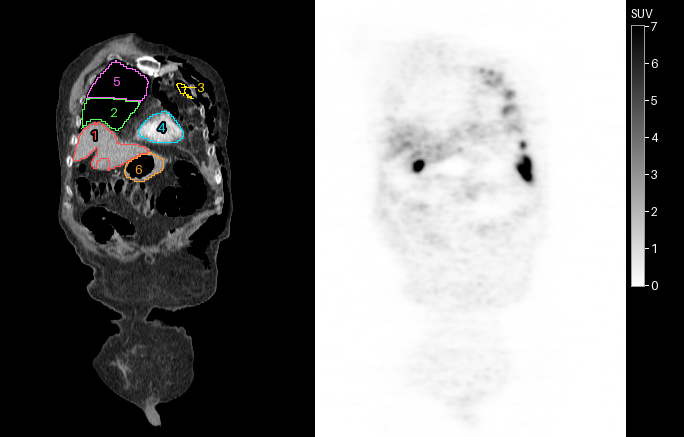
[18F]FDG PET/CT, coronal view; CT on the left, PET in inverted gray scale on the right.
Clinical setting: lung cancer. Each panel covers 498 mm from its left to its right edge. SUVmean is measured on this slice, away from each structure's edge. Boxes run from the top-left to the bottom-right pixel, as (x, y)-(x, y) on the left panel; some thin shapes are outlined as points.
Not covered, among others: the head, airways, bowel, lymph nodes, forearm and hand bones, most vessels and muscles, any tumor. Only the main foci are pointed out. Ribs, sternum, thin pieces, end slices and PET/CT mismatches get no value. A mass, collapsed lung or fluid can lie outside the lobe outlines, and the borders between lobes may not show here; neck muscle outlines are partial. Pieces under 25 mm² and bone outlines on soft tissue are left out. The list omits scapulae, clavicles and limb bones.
The plane lies in the front part of the trunk.
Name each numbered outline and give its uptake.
1: liver, SUVmean 1.9
2: right middle lobe, SUVmean 0.3, well below the liver
3: left upper lobe
4: right ventricle, SUVmean 1.2, below the liver
5: right upper lobe, SUVmean 0.3, well below the liver
6: stomach, SUVmean 0.2, well below the liver
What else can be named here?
Sternum: (137, 56)-(159, 76)
Right ribs: (80, 96)-(85, 102) and (76, 116)-(80, 127) and (71, 137)-(76, 143) and (67, 158)-(71, 166) and (67, 188)-(71, 194)
Left ribs: (200, 107)-(203, 115) and (203, 129)-(207, 136) and (208, 148)-(212, 155) and (215, 171)-(220, 183)
Focal uptake in the lower chest or upper abdomen, left of the midline, next to a left rib, at (201, 156)-(217, 181): peak above SUV 7, the top of the scale. There is a focus of increased uptake in the lower chest or upper abdomen, left of the midline, next to a left rib (peak SUV 5.8 in this picture), at (205, 143)-(209, 147). A focus of increased uptake lies in the chest, left of the midline, next to the left upper lobe, at (191, 92)-(197, 98); peak SUV 3.7 in this picture.
There is increased uptake at (97, 159)-(108, 172) (peak above SUV 7, the top of the scale).